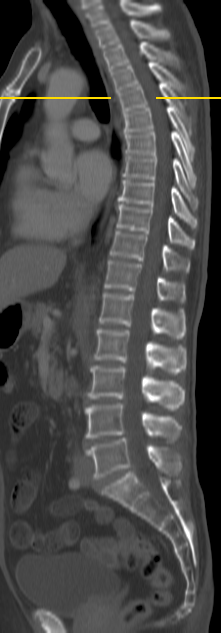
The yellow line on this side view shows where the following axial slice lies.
The line crosses the T5 vertebral body.
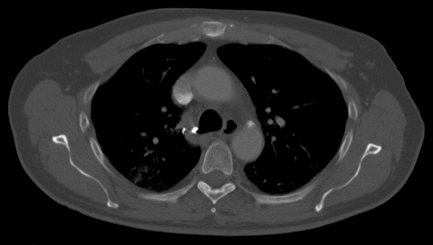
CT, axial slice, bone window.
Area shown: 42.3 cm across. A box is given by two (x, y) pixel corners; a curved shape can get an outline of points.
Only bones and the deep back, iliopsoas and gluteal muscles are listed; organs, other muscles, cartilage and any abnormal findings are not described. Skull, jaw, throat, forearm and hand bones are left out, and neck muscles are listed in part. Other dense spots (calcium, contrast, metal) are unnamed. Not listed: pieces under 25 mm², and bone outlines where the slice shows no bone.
T5 vertebra at (203, 141)-(232, 174) and (198, 181)-(234, 203). The left 2nd rib is at (269, 37)-(288, 46). Left 3rd rib at (329, 72)-(346, 88). Left 4th rib: (349, 101)-(357, 120). Left 5th rib at (338, 132)-(351, 160). Left 6th rib at outline (310, 186) (311, 188) (300, 199) (279, 203) (258, 203) (246, 191) (279, 197) (295, 194). Right 2nd rib: (143, 36)-(161, 46). Right 3rd rib at (84, 83)-(98, 103). Right 4th rib at (79, 112)-(88, 131). Right 5th rib: (90, 138)-(111, 173). Right 6th rib at outline (195, 177) (197, 177) (194, 184) (173, 202) (143, 196) (174, 192) (189, 184). Sternum: (199, 21)-(228, 37). Left scapula at outline (369, 143) (379, 145) (379, 152) (367, 155) (362, 160) (356, 176) (345, 186) (330, 192) (321, 208) (316, 210) (316, 205) (325, 192) (343, 177) (355, 173). Right scapula at outline (59, 134) (64, 134) (67, 138) (72, 161) (99, 181) (116, 206) (109, 206) (103, 188) (93, 178) (82, 174) (70, 163) (67, 149) (52, 140) (53, 136). The left deep back muscles are at (220, 194)-(255, 216). Right deep back muscles at (176, 194)-(208, 214).